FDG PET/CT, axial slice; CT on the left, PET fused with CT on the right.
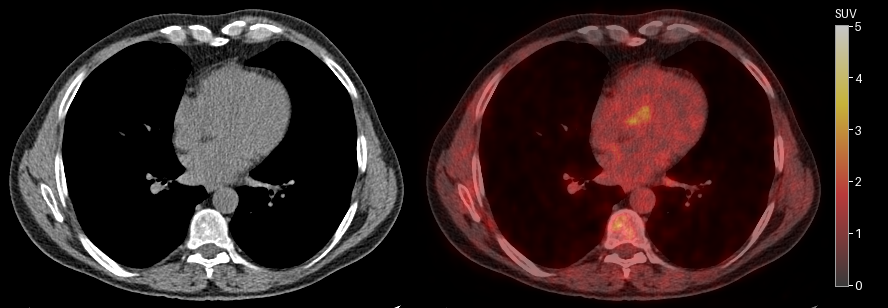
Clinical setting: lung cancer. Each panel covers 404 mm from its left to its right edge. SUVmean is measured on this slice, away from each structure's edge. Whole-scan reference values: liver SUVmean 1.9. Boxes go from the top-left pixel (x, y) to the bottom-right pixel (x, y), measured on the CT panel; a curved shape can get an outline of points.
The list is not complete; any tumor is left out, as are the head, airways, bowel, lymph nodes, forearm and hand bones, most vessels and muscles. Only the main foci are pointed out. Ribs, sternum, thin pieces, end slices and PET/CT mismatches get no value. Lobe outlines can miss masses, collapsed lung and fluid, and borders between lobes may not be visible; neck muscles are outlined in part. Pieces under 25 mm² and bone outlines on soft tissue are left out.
The slice passes through the chest.
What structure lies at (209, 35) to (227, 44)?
Sternum.
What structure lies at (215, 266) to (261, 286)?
Left deep back muscles, SUVmean about 0.9.
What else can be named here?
Right atrium: (170, 95) to (205, 149); SUVmean about 1.1, below the liver
Aorta: (212, 187) to (238, 212); SUVmean about 1.5, below the liver
Myocardium: outline (266, 78) (280, 78) (288, 84) (294, 99) (294, 112) (283, 143) (271, 155) (258, 160) (252, 157) (253, 153) (272, 140) (281, 123) (284, 114) (282, 93) (272, 86) (245, 115) (237, 118) (218, 116); SUVmean about 1.1, below the liver
Left upper lobe: (247, 42) to (355, 169); SUVmean about 0.2, well below the liver
Left lower lobe: (230, 144) to (357, 266); SUVmean about 0.4, well below the liver
Right ribs: outline (79, 75) (81, 75) (80, 85) (68, 109) (59, 117) (59, 107) (62, 99) and (56, 156) to (66, 206) and outline (81, 238) (86, 238) (122, 270) (134, 274) (119, 275) (105, 268) (85, 248)
Right upper lobe: (62, 155) to (71, 162)
Right ventricle: (195, 64) to (268, 120); SUVmean about 1.3, below the liver
Left ventricle: (215, 87) to (283, 154); SUVmean about 1.3, below the liver
Vertebrae (parts of two levels): (189, 210) to (229, 248) and (187, 255) to (228, 266) and (206, 269) to (212, 275); SUVmean about 1.8
Left ribs: outline (326, 59) (332, 61) (348, 76) (357, 97) (350, 94) (349, 90) (330, 68) and (356, 136) to (365, 171) and outline (353, 204) (355, 204) (355, 209) (351, 220) (337, 242) (320, 259) (307, 266) (317, 260) (332, 245) (336, 230) and (227, 243) to (258, 269)
Right scapula: (41, 185) to (61, 220)
Left atrium: (186, 138) to (251, 182); SUVmean about 1.3, below the liver
Right lower lobe: (64, 155) to (206, 266); SUVmean about 0.4, well below the liver
Right middle lobe: (62, 42) to (189, 163); SUVmean about 0.3, well below the liver
Right deep back muscles: (158, 266) to (205, 286); SUVmean about 0.9